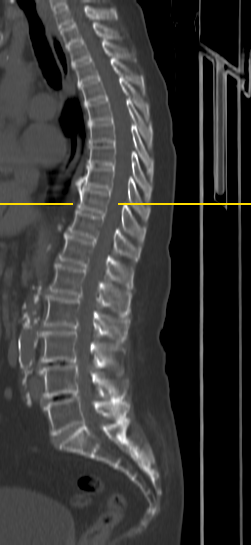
Sagittal CT along the spine; the yellow line, broken over the vertebra, marks the level of the next picture.
Level: T10.
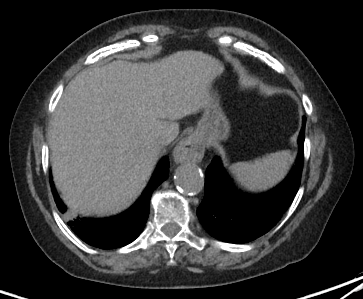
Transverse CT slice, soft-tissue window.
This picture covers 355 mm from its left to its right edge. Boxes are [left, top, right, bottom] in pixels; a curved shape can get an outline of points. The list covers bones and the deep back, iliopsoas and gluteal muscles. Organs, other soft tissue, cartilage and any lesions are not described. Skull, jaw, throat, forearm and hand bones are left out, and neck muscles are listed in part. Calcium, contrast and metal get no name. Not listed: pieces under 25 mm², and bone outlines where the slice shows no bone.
On this slice:
- Part of T9: [164, 244, 176, 256]
- T10 vertebra: [150, 193, 203, 249]
- Left 6th rib: [269, 58, 284, 73]
- Left 7th rib: [303, 96, 311, 114]
- Left 8th rib: [304, 140, 309, 159]
- Left 9th rib: [275, 191, 301, 230]
- Left 10th rib: [211, 241, 248, 251]
- Right 6th rib: [85, 53, 99, 64]
- Right 7th rib: [49, 87, 61, 112]
- Right 8th rib: [42, 147, 47, 173]
- Right 9th rib: [56, 216, 96, 253]
- Right 10th rib: [118, 224, 153, 252]
- Left deep back muscles: [176, 245, 229, 266]
- Right deep back muscles: [113, 246, 165, 269]